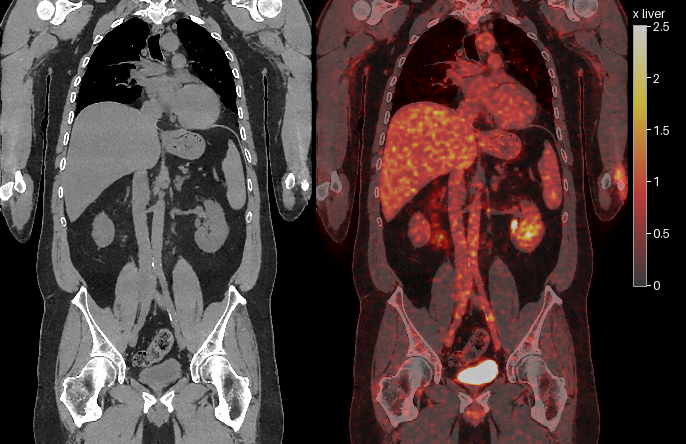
FDG PET/CT, coronal slice; left: CT; right: fused PET/CT.
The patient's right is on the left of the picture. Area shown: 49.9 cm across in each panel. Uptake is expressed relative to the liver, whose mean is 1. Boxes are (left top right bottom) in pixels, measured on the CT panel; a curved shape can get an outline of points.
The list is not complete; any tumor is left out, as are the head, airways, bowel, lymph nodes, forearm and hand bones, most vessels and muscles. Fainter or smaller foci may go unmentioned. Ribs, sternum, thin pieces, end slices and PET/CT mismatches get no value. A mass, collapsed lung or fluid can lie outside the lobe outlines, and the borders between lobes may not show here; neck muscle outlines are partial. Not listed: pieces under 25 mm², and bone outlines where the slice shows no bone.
The plane lies in the middle of the trunk.
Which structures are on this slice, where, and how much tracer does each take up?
On this slice:
- Left adrenal gland: (175 175 186 189)
- Urinary bladder: (140 358 181 384); peak above 2.5 times the liver's mean, the top of the scale
- Left kidney: (194 200 228 250); mean uptake 1.1 times the liver's
- Right kidney: (91 214 113 245)
- Liver: (63 101 186 220); here 1.0 times the whole liver's mean
- Right lower lobe: outline 93,91 115,91 126,95 139,94 125,102 114,99 93,100 80,108 76,114 77,100; mean uptake 0.2 times the liver's
- Right middle lobe: (79 73 139 97); mean uptake 0.2 times the liver's
- Left upper lobe: (178 19 237 112); mean uptake 0.2 times the liver's
- Right upper lobe: (84 16 146 74); mean uptake 0.2 times the liver's
- Spleen: (222 140 245 208); mean uptake 0.7 times the liver's
- Stomach: (166 131 205 158); mean uptake 0.7 times the liver's
- Myocardium: outline 191,83 209,86 215,91 219,99 218,117 215,122 205,127 186,127 177,122 176,119 176,115 178,115 188,123 199,123 208,119 213,112 214,101 206,90 183,88 186,84; mean uptake 0.5 times the liver's
- Left atrium: (146 75 182 113); mean uptake 0.7 times the liver's
- Right atrium: (144 100 159 113); mean uptake 0.7 times the liver's
- Left ventricle: (177 89 213 122); mean uptake 0.8 times the liver's
- Aorta: (151 199 164 272) and (161 34 179 49); mean uptake 0.9 times the liver's
- Left iliac artery: outline 160,273 164,276 178,330 169,318 167,303 158,278
- Right iliac artery: outline 152,276 154,276 154,289 149,307 142,325 136,330 134,325 139,318 141,306 149,292; mean uptake 0.9 times the liver's
- Left iliac vein: (153 290 166 309) and (176 333 184 348)
- Right common iliac vein: (140 284 148 305)
- Right iliac vein: (129 329 137 347)
- Inferior vena cava: (132 165 151 278) and (140 105 159 125); mean uptake 0.7 times the liver's
- Portal and splenic vein: (213 169 217 178) and (182 168 186 172)
- Pulmonary artery: (138 63 163 75) and (171 54 184 68); mean uptake 0.8 times the liver's
- Left gluteus medius: (233 305 254 369); mean uptake 0.3 times the liver's
- Right gluteus medius: (57 306 79 378); mean uptake 0.2 times the liver's
- Left gluteus minimus: (224 318 243 370); mean uptake 0.3 times the liver's
- Right gluteus minimus: outline 80,315 83,315 87,321 91,343 88,353 81,364 73,373 68,374 77,358 77,351 82,342; mean uptake 0.3 times the liver's
- Left iliopsoas: (173 260 227 350); mean uptake 0.2 times the liver's
- Right iliopsoas: (88 264 137 349); mean uptake 0.2 times the liver's
- Left ilium and acetabulum: outline 230,285 233,285 237,292 243,296 245,303 236,304 228,316 223,330 223,337 221,338 223,355 221,357 220,355 210,357 202,367 198,368 199,377 194,380 189,369 191,360 194,353 204,343 224,313 229,300; mean uptake 0.4 times the liver's
- Left pubic bone: (160 389 173 410); mean uptake 0.4 times the liver's
- Right ilium and acetabulum: outline 81,285 85,289 86,303 90,315 125,363 125,378 121,382 118,382 117,371 106,360 91,358 93,338 91,337 90,326 82,311 71,300; mean uptake 0.4 times the liver's
- Right pubic bone: (142 390 156 410)
- Left femur: (200 355 249 432); mean uptake 0.2 times the liver's
- Right femur: (61 356 115 427); mean uptake 0.3 times the liver's
- Left humerus: (257 0 282 17) and (285 171 294 187); mean uptake 0.2 times the liver's
- Right humerus: (35 0 54 18) and (13 168 24 190); mean uptake 0.2 times the liver's
- Left scapula: (232 0 263 19); mean uptake 0.3 times the liver's
- Right scapula: (51 0 81 23); mean uptake 0.3 times the liver's
- Vertebrae (parts of two levels): (147 0 167 7) and (147 8 165 22); mean uptake 0.8 times the liver's
- Right ribs: (136 9 145 15) and (110 18 123 27) and (94 35 101 42) and (82 58 88 65) and (74 76 79 85) and (70 91 75 102) and (68 111 72 123) and (63 134 67 144) and (60 158 64 169) and (58 186 62 197) and (61 216 65 225)
- Left ribs: (166 8 174 14) and (190 15 203 23) and (211 33 220 38) and (225 50 232 60) and (232 69 238 77) and (236 85 240 95) and (237 108 242 118) and (240 126 245 139) and (244 149 249 162) and (247 179 251 189) and (247 213 250 222)
Increased uptake in or close to the left kidney lies at (195 220 200 229) and (210 231 215 237); brightest of these: peak above 2.5 times the liver's mean, the top of the scale.